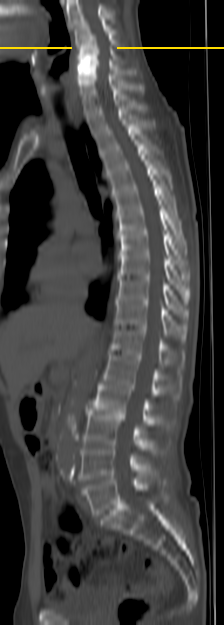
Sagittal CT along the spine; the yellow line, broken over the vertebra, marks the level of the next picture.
The line runs through the body of C4.
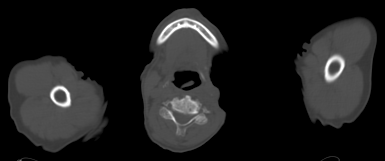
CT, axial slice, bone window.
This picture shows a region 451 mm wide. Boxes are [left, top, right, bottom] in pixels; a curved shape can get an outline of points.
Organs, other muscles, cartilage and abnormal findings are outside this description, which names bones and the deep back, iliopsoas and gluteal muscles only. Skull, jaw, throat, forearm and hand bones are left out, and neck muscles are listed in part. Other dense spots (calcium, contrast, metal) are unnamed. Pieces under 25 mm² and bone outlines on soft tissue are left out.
| Structure | Location |
|---|---|
| C4 vertebra | [166, 96, 198, 113] and [176, 125, 185, 135] and [196, 119, 206, 124] |
| part of C5 | outline 162,107 165,107 168,110 169,110 171,112 171,113 172,114 172,116 174,118 174,119 179,124 180,124 181,125 187,123 191,119 192,119 195,116 196,116 199,114 203,114 204,115 205,118 200,118 195,121 194,120 185,125 180,125 179,124 176,124 176,123 171,118 170,118 170,117 169,116 166,116 165,117 164,117 163,116 162,116 159,113 159,110 |
| left humerus | [324, 53, 344, 82] |
| right humerus | [50, 85, 70, 107] |